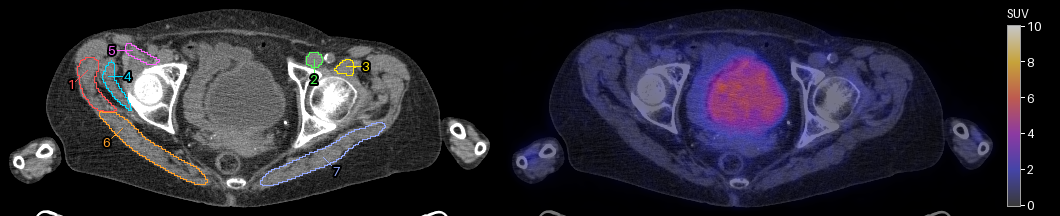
[18F]FDG PET/CT, transverse slice; CT on the left, PET fused with CT on the right.
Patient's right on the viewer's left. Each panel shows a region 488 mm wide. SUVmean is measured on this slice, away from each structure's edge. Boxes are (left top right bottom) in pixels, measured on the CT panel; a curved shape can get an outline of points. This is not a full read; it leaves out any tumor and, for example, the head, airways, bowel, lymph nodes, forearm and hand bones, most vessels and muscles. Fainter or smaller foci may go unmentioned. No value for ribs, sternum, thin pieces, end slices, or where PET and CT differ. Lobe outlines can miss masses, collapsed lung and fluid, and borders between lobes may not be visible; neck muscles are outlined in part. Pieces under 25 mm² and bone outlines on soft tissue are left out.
The slice passes through the pelvis.
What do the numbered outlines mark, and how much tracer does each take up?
1: right gluteus medius, SUVmean 0.9
2: left external iliac or femoral vein
3: left iliopsoas, SUVmean 0.9
4: right gluteus minimus, SUVmean 0.8
5: right iliopsoas, SUVmean 1.0
6: right gluteus maximus, SUVmean 0.7
7: left gluteus maximus, SUVmean 0.8
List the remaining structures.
Urinary bladder: (205 60 284 129); peak SUV 6.0 in this picture
Left femoral artery: (325 52 335 62)
Right external iliac or femoral artery: (148 45 158 55)
Right external iliac or femoral vein: (159 48 173 61)
Left gluteus medius: (374 117 381 121)
Left hip bone around the acetabulum: outline 288,60 321,72 321,81 315,87 312,84 305,89 305,99 309,109 310,97 313,110 335,123 332,130 314,136 301,147 294,147 302,130 300,91 299,85 289,76; SUVmean 1.1
Right ilium and acetabulum: (129 63 187 133); SUVmean 0.8
Coccyx or lowest sacrum: (226 179 245 187)
Left femur: (310 76 356 122); SUVmean 0.5
Right femur: (132 75 163 103); SUVmean 0.5